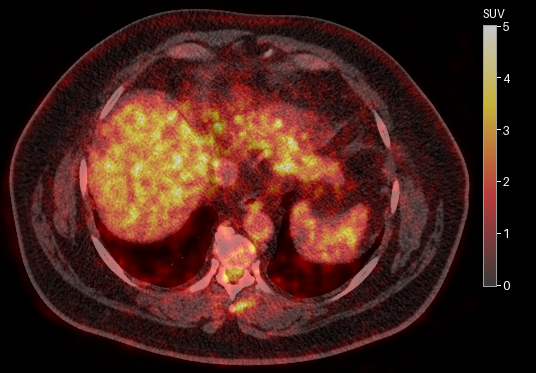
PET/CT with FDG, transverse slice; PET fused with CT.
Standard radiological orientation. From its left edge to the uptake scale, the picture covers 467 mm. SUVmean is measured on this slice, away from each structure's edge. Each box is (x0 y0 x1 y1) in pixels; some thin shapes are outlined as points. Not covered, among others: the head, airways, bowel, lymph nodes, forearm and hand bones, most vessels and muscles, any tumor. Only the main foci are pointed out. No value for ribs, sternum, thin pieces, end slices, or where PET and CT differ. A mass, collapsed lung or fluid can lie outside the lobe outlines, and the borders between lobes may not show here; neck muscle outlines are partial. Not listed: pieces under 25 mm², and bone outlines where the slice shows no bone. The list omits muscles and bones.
Level of the lung bases and upper abdomen.
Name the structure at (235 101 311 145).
Right ventricle, SUVmean 2.2, below the liver.
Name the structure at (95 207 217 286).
Right lower lobe, SUVmean 0.7, well below the liver.
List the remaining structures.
Aorta: (244 210 274 240); SUVmean 2.0, below the liver
Inferior vena cava: (213 158 238 185); SUVmean 1.5, below the liver
Right atrium: (218 134 238 153)
Myocardium: (272 134 315 177); SUVmean 3.0, similar to the liver
Left lower lobe: outline 287,194 291,195 289,234 294,248 304,260 318,264 348,263 362,257 382,234 362,266 345,282 326,293 295,296 270,277 270,260 278,248 282,218 287,211 282,200; SUVmean 0.8, well below the liver
Spleen: (292 203 365 259); SUVmean 2.2, below the liver
Liver: (89 90 208 239) and (321 161 335 179); SUVmean 2.8